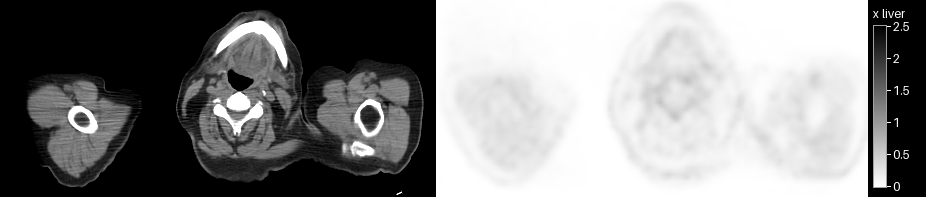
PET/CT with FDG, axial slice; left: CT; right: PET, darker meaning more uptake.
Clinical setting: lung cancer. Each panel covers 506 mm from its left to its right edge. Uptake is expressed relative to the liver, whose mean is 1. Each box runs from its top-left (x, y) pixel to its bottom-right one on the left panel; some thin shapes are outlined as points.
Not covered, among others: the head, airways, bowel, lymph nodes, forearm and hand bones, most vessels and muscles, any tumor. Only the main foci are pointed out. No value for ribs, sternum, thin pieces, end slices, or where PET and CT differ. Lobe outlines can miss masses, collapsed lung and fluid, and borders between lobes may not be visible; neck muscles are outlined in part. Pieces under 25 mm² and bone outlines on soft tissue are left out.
Level of the middle cervical spine.
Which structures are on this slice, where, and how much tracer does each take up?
The left humerus is at (355, 99) to (383, 136), mean uptake 0.2 times the liver's. The right humerus is at (68, 106) to (96, 132), mean uptake 0.3 times the liver's. The left scapula is at (352, 142) to (372, 154). Cervical vertebrae (parts of two levels) at (227, 93) to (249, 110) and (214, 98) to (219, 102) and (251, 104) to (260, 110) and (215, 105) to (222, 109) and outline (215, 108) (223, 109) (236, 121) (243, 119) (250, 111) (261, 110) (261, 114) (258, 117) (245, 120) (240, 126) (239, 134) (235, 134) (230, 122) (217, 115) (214, 112).